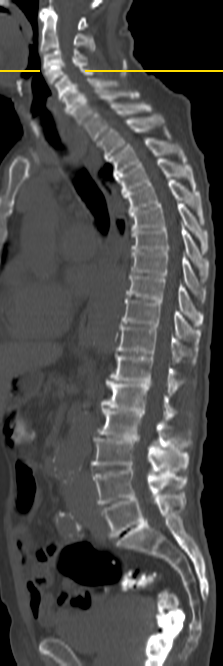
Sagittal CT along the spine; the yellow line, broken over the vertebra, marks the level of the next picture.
The slice is at C4.
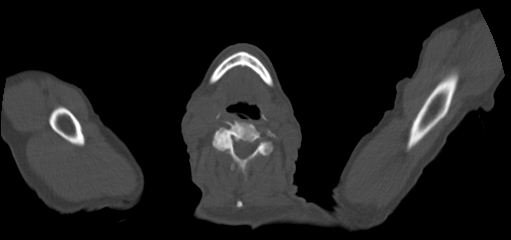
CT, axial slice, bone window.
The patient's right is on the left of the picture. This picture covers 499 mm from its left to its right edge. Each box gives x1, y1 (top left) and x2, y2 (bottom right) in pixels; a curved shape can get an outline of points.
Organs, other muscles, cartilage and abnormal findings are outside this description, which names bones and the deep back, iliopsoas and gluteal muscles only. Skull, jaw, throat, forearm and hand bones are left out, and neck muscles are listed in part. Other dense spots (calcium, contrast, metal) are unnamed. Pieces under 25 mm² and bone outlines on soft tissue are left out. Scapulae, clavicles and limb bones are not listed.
On this slice:
- C4 vertebra: outline 226,121 232,125 235,121 245,123 259,132 259,137 253,140 230,135 231,147 237,157 234,168 231,168 234,158 229,149 220,150 212,144 218,129 231,128 and x1=266 y1=129 x2=274 y2=137
- Part of C5: x1=237 y1=141 x2=271 y2=170